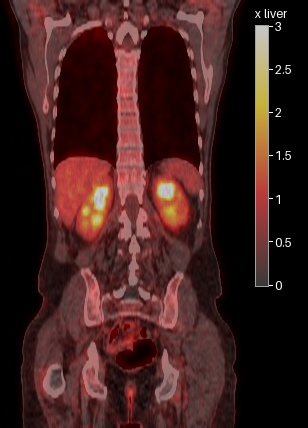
18F-FDG PET/CT, coronal view; fused image.
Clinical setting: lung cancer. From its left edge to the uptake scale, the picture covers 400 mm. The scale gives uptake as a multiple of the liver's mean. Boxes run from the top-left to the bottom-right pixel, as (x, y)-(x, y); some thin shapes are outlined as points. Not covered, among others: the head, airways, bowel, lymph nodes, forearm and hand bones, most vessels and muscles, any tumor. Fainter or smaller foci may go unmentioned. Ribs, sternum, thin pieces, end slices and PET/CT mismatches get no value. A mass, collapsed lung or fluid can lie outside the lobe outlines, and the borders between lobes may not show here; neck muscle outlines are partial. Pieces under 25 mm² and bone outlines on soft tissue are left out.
The plane lies in the back part of the trunk.
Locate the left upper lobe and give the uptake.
At (141, 25)-(190, 80); mean uptake 0.3 times the liver's.
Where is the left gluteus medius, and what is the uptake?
At (179, 278)-(197, 333); mean uptake 0.3 times the liver's.
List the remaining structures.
Left gluteus maximus: (184, 316)-(223, 427); mean uptake 0.3 times the liver's
Right hip bone: (83, 344)-(106, 399); mean uptake 0.5 times the liver's
Right femur: (43, 366)-(64, 396); mean uptake 0.2 times the liver's
Right lower lobe: (54, 62)-(116, 165); mean uptake 0.3 times the liver's
Right upper lobe: (59, 28)-(114, 90); mean uptake 0.3 times the liver's
Right gluteus maximus: (37, 319)-(54, 365); mean uptake 0.3 times the liver's
Left kidney: (153, 175)-(187, 227); mean uptake 2.1 times the liver's
Vertebrae (parts of 17 levels): (124, 0)-(127, 5) and (124, 12)-(127, 18) and (144, 16)-(147, 24) and (106, 19)-(110, 24) and (117, 22)-(137, 33) and (117, 34)-(123, 43) and (131, 34)-(138, 43) and (117, 50)-(136, 68) and (117, 69)-(135, 83) and (117, 84)-(135, 96) and (116, 97)-(137, 111) and (117, 112)-(139, 130) and (117, 131)-(141, 146) and (117, 147)-(143, 165) and (117, 166)-(144, 183) and (117, 184)-(143, 205) and (136, 209)-(146, 236) and (119, 212)-(129, 240) and (118, 228)-(123, 240) and (144, 228)-(149, 236) and (129, 237)-(139, 252) and (117, 250)-(120, 252) and (129, 256)-(137, 271) and (128, 272)-(136, 283); mean uptake 0.8 times the liver's
Left hip bone: (155, 350)-(178, 402); mean uptake 0.3 times the liver's
Left deep back muscles: (140, 241)-(170, 280) and (130, 0)-(146, 27); mean uptake 0.3 times the liver's
Left psoas: (146, 200)-(149, 205)
Left ilium: (161, 272)-(182, 327); mean uptake 0.7 times the liver's
Right ilium: (81, 269)-(101, 324); mean uptake 0.7 times the liver's
Right psoas: (113, 203)-(117, 211)
Sacrum: (100, 294)-(162, 324) and (139, 287)-(149, 299) and (114, 287)-(124, 296); mean uptake 0.5 times the liver's
Left ribs: (141, 31)-(146, 36) and (180, 31)-(187, 40) and (137, 50)-(139, 55) and (188, 50)-(193, 58) and (191, 69)-(195, 80) and (194, 91)-(197, 102) and (196, 112)-(198, 124) and (198, 137)-(201, 149) and (199, 162)-(202, 174) and (200, 191)-(203, 199) and (197, 222)-(201, 227)
Right deep back muscles: (98, 237)-(126, 286) and (102, 3)-(121, 27); mean uptake 0.3 times the liver's
Right gluteus medius: (59, 272)-(84, 327) and (46, 356)-(52, 361); mean uptake 0.3 times the liver's
Right ribs: outline (87, 22) (100, 22) (100, 24) (94, 24) (93, 27) (86, 27) (85, 30) (78, 30) (77, 33) (74, 33) (76, 28) (80, 28) (81, 25) (86, 25) and (109, 31)-(112, 36) and (59, 50)-(65, 58) and (115, 50)-(117, 55) and (55, 66)-(59, 77) and (54, 87)-(57, 99) and (54, 106)-(56, 118) and (51, 128)-(54, 140) and (51, 150)-(53, 161) and (52, 178)-(54, 186) and (54, 209)-(57, 218)
Right kidney: (76, 175)-(112, 240); mean uptake 1.9 times the liver's
Left scapula: outline (199, 9) (201, 9) (201, 11) (203, 12) (203, 18) (202, 19) (202, 24) (201, 25) (201, 33) (202, 34) (202, 43) (201, 44) (201, 49) (202, 50) (203, 61) (204, 62) (204, 65) (205, 66) (205, 68) (206, 69) (208, 69) (209, 68) (209, 66) (211, 66) (211, 68) (212, 69) (212, 77) (211, 78) (211, 83) (210, 84) (210, 90) (209, 91) (209, 96) (208, 97) (207, 102) (205, 102) (205, 78) (204, 77) (204, 75) (202, 74) (202, 62) (201, 61) (201, 41) (202, 40) (202, 37) (200, 33) (199, 28) (197, 27) (197, 25) (195, 24) (195, 22) (194, 21) (186, 21) (186, 19) (185, 18) (177, 18) (177, 16) (179, 15) (179, 12) (185, 12) (185, 15) (186, 16) (195, 16) (196, 15) (196, 12) (198, 12) (199, 11); mean uptake 0.4 times the liver's
Spleen: (161, 159)-(199, 196); mean uptake 0.8 times the liver's
Left lower lobe: (138, 56)-(199, 168); mean uptake 0.3 times the liver's
Liver: (56, 159)-(110, 224); mean uptake on this slice 1.1 times the whole liver's mean
Right scapula: outline (45, 16) (50, 16) (56, 22) (57, 19) (65, 19) (66, 16) (69, 19) (69, 24) (63, 24) (62, 27) (53, 27) (47, 41) (47, 111) (44, 111) (43, 108) (47, 83); mean uptake 0.4 times the liver's
On PET there is increased uptake at (158, 184)-(173, 199) and (167, 206)-(172, 215), in or next to the left kidney (highest among them: peak above 3 times the liver's mean, the top of the scale). On PET there is increased uptake at (83, 206)-(88, 215), (92, 187)-(108, 208) and (92, 216)-(100, 224), in or next to the right kidney (highest among them: peak above 3 times the liver's mean, the top of the scale).